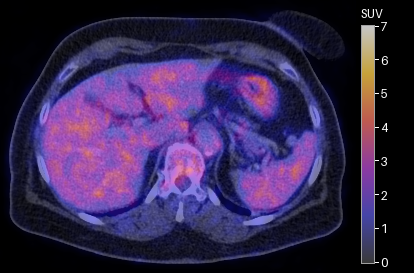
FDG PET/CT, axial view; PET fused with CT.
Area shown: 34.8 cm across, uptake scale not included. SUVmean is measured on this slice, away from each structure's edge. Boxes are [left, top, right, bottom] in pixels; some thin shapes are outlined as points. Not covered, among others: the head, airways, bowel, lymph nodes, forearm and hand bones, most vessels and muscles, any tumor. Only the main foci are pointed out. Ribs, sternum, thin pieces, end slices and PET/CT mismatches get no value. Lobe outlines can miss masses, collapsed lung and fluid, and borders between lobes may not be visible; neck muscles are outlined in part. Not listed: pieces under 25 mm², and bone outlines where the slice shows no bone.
Abdominal level.
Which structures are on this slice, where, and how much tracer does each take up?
Gallbladder: [87, 96, 100, 108]. Liver [42, 58, 220, 211]: SUVmean about 2.7. The left lower lobe is at [218, 192, 249, 214]. Right lower lobe: [108, 210, 123, 214]. The pancreas is at [244, 136, 260, 151] and [238, 116, 253, 128]. Spleen [228, 132, 315, 208]: SUVmean about 2.7. Stomach [241, 76, 278, 118]: SUVmean about 3.0. Aorta, [196, 129, 220, 155], SUVmean about 2.0. Inferior vena cava: [148, 132, 169, 146]. Portal and splenic vein at [231, 124, 253, 137] and [105, 127, 123, 135] and [261, 139, 277, 151] and [133, 118, 146, 126]. Left deep back muscles, [185, 199, 237, 238], SUVmean about 0.8. The right deep back muscles are at [122, 199, 175, 237], SUVmean about 0.9. Vertebrae (parts of two levels) [158, 144, 206, 200] and [176, 202, 183, 220]: SUVmean about 2.8. Right ribs: [59, 65, 75, 80] and [41, 102, 49, 124] and [37, 155, 49, 183] and [144, 176, 161, 203] and [80, 213, 103, 223]. The left ribs are at [281, 64, 297, 79] and [310, 106, 318, 127] and [307, 156, 320, 185] and [208, 191, 219, 205] and [243, 216, 272, 225].